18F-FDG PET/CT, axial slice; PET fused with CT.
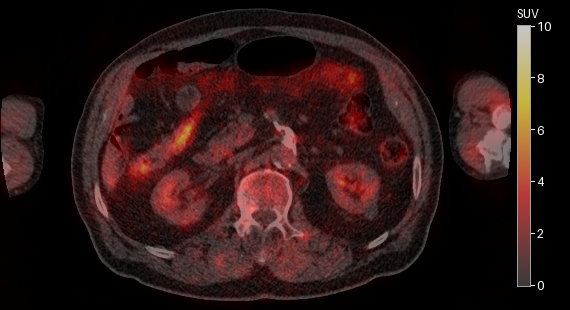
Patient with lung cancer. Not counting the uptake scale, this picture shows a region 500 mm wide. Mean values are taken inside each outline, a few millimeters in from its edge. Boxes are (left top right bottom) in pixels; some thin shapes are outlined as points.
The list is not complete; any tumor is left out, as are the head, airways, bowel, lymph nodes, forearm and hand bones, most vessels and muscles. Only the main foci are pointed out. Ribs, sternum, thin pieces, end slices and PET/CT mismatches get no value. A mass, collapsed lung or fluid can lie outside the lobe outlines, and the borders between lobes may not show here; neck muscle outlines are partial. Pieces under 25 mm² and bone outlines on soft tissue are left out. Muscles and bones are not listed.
Abdominal level.
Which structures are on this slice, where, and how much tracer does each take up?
Left kidney, (326 163 379 213), mean SUV 2.0. The right kidney is at (151 169 205 224), mean SUV 2.5. The liver is at (101 146 117 188), mean SUV 2.3. Pancreas (212 122 253 151): mean SUV 1.4. Stomach with its contents (234 35 317 76): mean SUV 0.1. Aorta (271 143 296 167): mean SUV 1.9. IVC at (229 151 248 162).
Increased uptake in or close to the left kidney lies at (339 180 346 185); SUV up to 5.4 here.
There is also increased uptake at (173 120 193 148) and (140 162 146 174) (highest among them: SUV up to 6.7 here), outside the named organs.